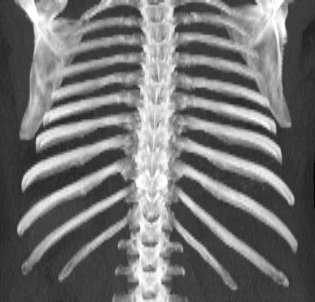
CT, coronal projection of the back half of the rib cage (maximum intensity).
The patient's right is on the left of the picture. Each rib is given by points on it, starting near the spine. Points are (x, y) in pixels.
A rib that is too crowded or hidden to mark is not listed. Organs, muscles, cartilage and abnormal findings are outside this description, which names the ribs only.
Right rib 2: (127, 2) (106, 8) (86, 15)
Right rib 3: (128, 21) (108, 21) (87, 27)
Right rib 4: (130, 39) (109, 41) (88, 45)
Right rib 5: (130, 58) (109, 61) (88, 66)
Right rib 6: (128, 78) (108, 80) (86, 86)
Right rib 7: (128, 97) (107, 99) (85, 105)
Right rib 8: (126, 120) (105, 121) (84, 128)
Right rib 9: (124, 140) (103, 145) (82, 155)
Right rib 10: (123, 167) (102, 174) (81, 187)
Right rib 11: (123, 194) (101, 206) (80, 219)
Right rib 12: (121, 224) (99, 239) (78, 256)
Left rib 2: (184, 1)
Left rib 3: (187, 19) (207, 18)
Left rib 4: (188, 36) (209, 40) (230, 45)
Left rib 5: (188, 59) (209, 61) (229, 66)
Left rib 6: (187, 81) (208, 84) (228, 88)
Left rib 7: (186, 99) (206, 104) (226, 110)
Left rib 8: (184, 123) (205, 126) (225, 133)
Left rib 9: (183, 143) (203, 151) (224, 160)
Left rib 10: (182, 169) (202, 180) (223, 192)
Left rib 11: (181, 195) (201, 214) (221, 231)
Left rib 12: (179, 228) (199, 247) (220, 270)